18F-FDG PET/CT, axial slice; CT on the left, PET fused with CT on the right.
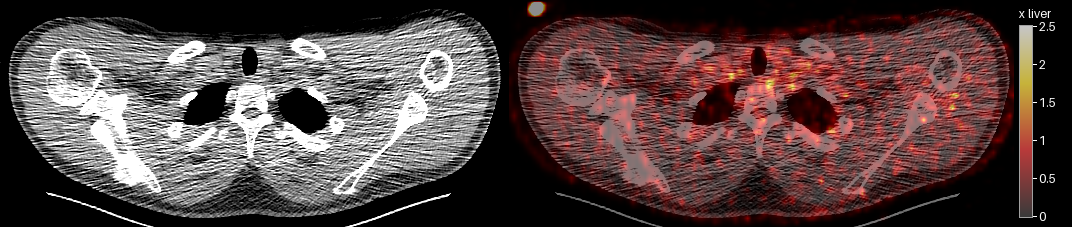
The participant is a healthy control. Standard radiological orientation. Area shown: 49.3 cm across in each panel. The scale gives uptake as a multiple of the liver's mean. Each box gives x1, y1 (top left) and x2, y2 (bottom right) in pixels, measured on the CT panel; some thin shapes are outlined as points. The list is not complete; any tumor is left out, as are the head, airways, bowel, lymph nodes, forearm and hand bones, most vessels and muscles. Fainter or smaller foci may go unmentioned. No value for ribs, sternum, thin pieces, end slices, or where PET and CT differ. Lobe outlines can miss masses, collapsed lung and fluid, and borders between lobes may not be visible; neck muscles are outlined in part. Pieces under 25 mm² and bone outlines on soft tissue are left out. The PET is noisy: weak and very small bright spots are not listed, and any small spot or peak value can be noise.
The slice passes through the thoracic inlet.
The left upper lobe is at x1=280 y1=90 x2=327 y2=132, mean uptake 0.3 times the liver's. The right upper lobe is at x1=185 y1=83 x2=228 y2=124, mean uptake 0.3 times the liver's. Left thyroid lobe: x1=255 y1=46 x2=272 y2=63. Right thyroid lobe: x1=234 y1=48 x2=243 y2=54. The left deep back muscles are at x1=256 y1=129 x2=289 y2=165, mean uptake 0.3 times the liver's. Right deep back muscles x1=213 y1=126 x2=244 y2=165: mean uptake 0.3 times the liver's. Left clavicle x1=290 y1=39 x2=325 y2=60: mean uptake 0.3 times the liver's. The right clavicle is at x1=167 y1=41 x2=204 y2=63, mean uptake 0.3 times the liver's. Left humerus x1=419 y1=50 x2=452 y2=96: mean uptake 0.2 times the liver's. Right humerus, x1=47 y1=48 x2=101 y2=105, mean uptake 0.3 times the liver's. The left scapula is at outline 411,93 425,101 427,114 424,120 405,130 372,163 352,191 336,192 335,188 350,173 390,139 397,113, mean uptake 0.4 times the liver's. Right scapula x1=80 y1=89 x2=159 y2=191: mean uptake 0.3 times the liver's. The vertebrae (parts of two levels) are at x1=230 y1=84 x2=272 y2=156 and x1=274 y1=128 x2=284 y2=137 and x1=219 y1=129 x2=226 y2=137, mean uptake 0.6 times the liver's. Right ribs: x1=226 y1=91 x2=234 y2=101 and x1=179 y1=92 x2=196 y2=103 and x1=168 y1=123 x2=181 y2=137 and x1=188 y1=126 x2=214 y2=147. Left ribs at x1=308 y1=88 x2=326 y2=102 and x1=331 y1=117 x2=343 y2=133 and outline 285,122 295,126 308,137 326,141 329,147 323,150 304,147 286,132.
Focal uptake beside the right arm, where the CT shows air, at x1=19 y1=2 x2=35 y2=15: peak above 2.5 times the liver's mean, the top of the scale. Uptake in or beside an arm can be tracer in a vein, in tubing or on the skin.